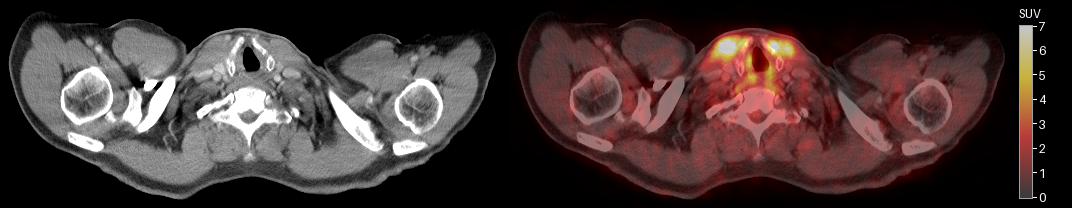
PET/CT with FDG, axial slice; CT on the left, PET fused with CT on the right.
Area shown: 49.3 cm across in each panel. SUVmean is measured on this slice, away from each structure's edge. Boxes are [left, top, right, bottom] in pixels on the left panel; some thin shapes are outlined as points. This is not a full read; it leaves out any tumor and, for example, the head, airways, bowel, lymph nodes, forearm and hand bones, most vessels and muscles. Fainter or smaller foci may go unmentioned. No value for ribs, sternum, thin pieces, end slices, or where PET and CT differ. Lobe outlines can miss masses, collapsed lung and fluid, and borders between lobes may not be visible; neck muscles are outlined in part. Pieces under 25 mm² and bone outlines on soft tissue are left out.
Lower neck.
Structures:
Left lobe of the thyroid: [275, 64, 281, 71]
Right lobe of the thyroid: [215, 64, 226, 79]
Left paraspinal muscles (part): [257, 127, 284, 157]; mean SUV 1.2
Right paraspinal muscles (part): [211, 127, 242, 155]; mean SUV 1.3
Left clavicle: outline 329,90 355,115 369,123 381,146 378,149 369,148 344,127 331,103; mean SUV 1.0
Right clavicle: outline 171,75 176,77 175,84 163,109 148,128 138,131 149,113 154,95; mean SUV 0.7
Left humerus: [394, 79, 442, 135]; mean SUV 0.7
Right humerus: [61, 67, 112, 124]; mean SUV 0.7
Left scapula: [393, 139, 426, 155]; mean SUV 0.8
Right scapula: [104, 92, 143, 129] and [68, 133, 102, 151]; mean SUV 1.2
Vertebrae (parts of two levels): [235, 87, 265, 105] and outline 237,99 246,106 260,102 264,106 259,111 249,106 236,112 240,121 248,126 265,110 284,110 290,115 290,121 261,121 248,140 245,132 237,126 209,118 209,113 230,109; mean SUV 1.7
Right rib: [197, 95, 230, 117]
Left rib: [291, 109, 298, 115]
An area of increased uptake lies in the lower neck, right of the midline, in front of the spine, covering [200, 35, 248, 95]; peak above the display maximum of SUV 7. Increased uptake in the lower neck, left of the midline, next to the spine covers [254, 37, 287, 95] (peak above the display maximum of SUV 7).